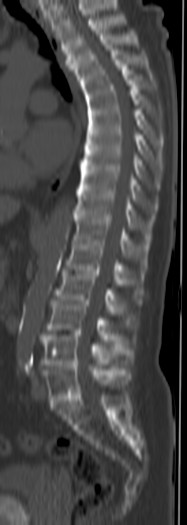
Sagittal CT following the curve of the spine, bone window.
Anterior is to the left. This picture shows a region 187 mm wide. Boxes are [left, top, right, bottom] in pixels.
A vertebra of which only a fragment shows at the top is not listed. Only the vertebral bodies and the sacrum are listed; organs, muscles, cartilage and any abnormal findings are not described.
Vertebral bodies, top to bottom:
- C7: [41, 0, 56, 14] (only partly shown)
- T1: [51, 10, 69, 26]
- T2: [59, 28, 77, 45]
- T3: [67, 40, 88, 64]
- T4: [75, 59, 101, 79]
- T5: [82, 75, 111, 94]
- T6: [86, 95, 116, 111]
- T7: [89, 110, 120, 129]
- T8: [87, 130, 120, 149]
- T9: [83, 150, 119, 169]
- T10: [81, 170, 116, 194]
- T11: [76, 195, 111, 215]
- T12: [76, 220, 105, 244]
- L1: [69, 245, 101, 274]
- L2: [60, 274, 93, 299]
- L3: [49, 305, 85, 330]
- L4: [42, 335, 77, 364]
- L5: [46, 368, 78, 395]
- Sacrum and coccyx: [52, 390, 142, 514]